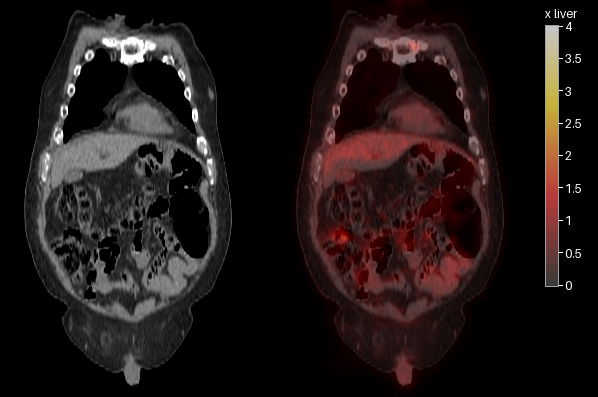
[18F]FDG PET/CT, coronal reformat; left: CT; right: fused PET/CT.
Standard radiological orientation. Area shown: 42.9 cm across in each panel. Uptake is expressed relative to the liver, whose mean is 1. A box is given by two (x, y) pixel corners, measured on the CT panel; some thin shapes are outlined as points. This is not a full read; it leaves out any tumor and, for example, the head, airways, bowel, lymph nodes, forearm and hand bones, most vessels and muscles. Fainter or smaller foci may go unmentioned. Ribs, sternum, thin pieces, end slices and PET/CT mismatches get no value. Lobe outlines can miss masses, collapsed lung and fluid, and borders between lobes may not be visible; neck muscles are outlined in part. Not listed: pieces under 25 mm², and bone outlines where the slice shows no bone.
The plane lies in the front part of the trunk.
Anatomy and uptake:
Gallbladder: (64, 169)-(82, 183); mean uptake 0.6 times the liver's
Liver: (51, 134)-(151, 187); mean uptake on this slice 0.8 times the whole liver's mean
Right middle lobe: (63, 91)-(112, 140); mean uptake 0.2 times the liver's
Left upper lobe: (133, 63)-(195, 130); mean uptake 0.1 times the liver's
Right upper lobe: (75, 50)-(126, 93); mean uptake 0.2 times the liver's
Stomach: (138, 141)-(184, 168); mean uptake 0.6 times the liver's
Right ventricle: (123, 100)-(169, 133); mean uptake 0.6 times the liver's
Sternum: (121, 38)-(146, 62)
Right ribs: (86, 50)-(93, 58) and (75, 66)-(80, 77) and (68, 84)-(74, 96) and (61, 106)-(67, 118) and (53, 131)-(61, 140)
Left ribs: (165, 56)-(173, 65) and (178, 72)-(184, 80) and (185, 88)-(190, 99) and (193, 109)-(197, 121)